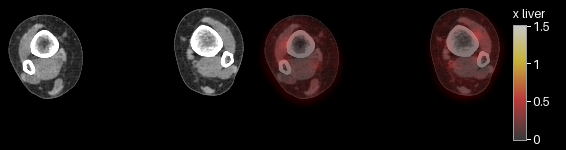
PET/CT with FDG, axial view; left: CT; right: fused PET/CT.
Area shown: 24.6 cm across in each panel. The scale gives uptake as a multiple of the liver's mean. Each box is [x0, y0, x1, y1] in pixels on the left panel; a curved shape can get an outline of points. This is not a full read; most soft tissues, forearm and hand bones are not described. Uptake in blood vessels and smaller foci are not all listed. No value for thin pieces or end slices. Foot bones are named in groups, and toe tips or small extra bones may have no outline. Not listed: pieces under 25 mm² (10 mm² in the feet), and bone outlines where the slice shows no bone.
The slice passes through the lower legs.
[{"structure": "left fibula", "location": "[220, 51, 233, 67]"}, {"structure": "right fibula", "location": "[23, 59, 35, 74]"}, {"structure": "left tibia", "location": "[190, 25, 222, 56]", "uptake": "mean uptake 0.1 times the liver's"}, {"structure": "right tibia", "location": "[30, 30, 58, 58]", "uptake": "mean uptake 0.1 times the liver's"}]